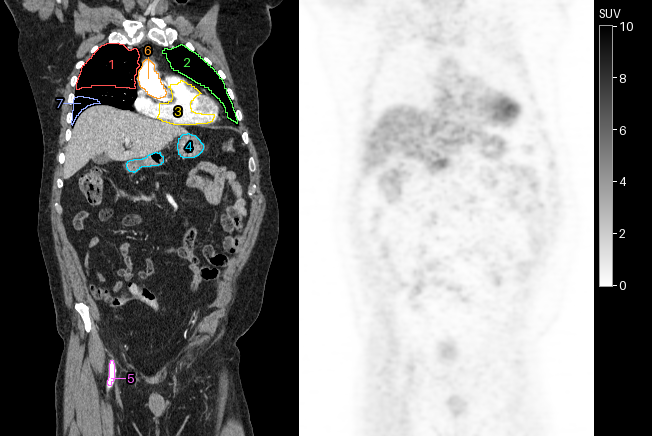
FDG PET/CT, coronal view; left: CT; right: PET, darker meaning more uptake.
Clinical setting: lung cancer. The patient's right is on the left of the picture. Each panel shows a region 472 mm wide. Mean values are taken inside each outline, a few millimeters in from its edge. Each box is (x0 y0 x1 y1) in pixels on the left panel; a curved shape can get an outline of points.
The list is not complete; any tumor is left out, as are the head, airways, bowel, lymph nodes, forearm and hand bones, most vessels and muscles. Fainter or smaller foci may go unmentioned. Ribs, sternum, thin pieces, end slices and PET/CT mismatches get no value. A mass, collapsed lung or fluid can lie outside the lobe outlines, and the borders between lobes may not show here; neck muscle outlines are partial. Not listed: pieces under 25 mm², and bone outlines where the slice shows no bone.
The plane lies in the front part of the trunk.
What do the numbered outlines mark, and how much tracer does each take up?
1: right upper lobe, SUVmean about 0.4, well below the liver
2: left upper lobe, SUVmean about 0.4, well below the liver
3: right ventricle, SUVmean about 2.0, below the liver
4: stomach, SUVmean about 2.2, similar to the liver
5: right external iliac or femoral artery
6: aorta, SUVmean about 1.5, below the liver
7: right lower lobe
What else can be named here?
Gallbladder: (92 153 109 164); SUVmean about 1.2, below the liver
Liver: (63 105 187 177); SUVmean about 2.5
Right middle lobe: (75 86 134 109); SUVmean about 0.5, well below the liver
Myocardium: (191 94 218 113); SUVmean about 4.9, above the liver
Right atrium: (133 89 158 117); SUVmean about 2.2, similar to the liver
Portal and splenic vein: (124 137 130 145)
Pulmonary artery: (164 74 180 85); SUVmean about 1.6, below the liver
Right iliopsoas: (88 328 104 372); SUVmean about 1.1
Right ilium: (75 302 89 331); SUVmean about 1.1
Left clavicle: (153 18 164 28)
Right clavicle: (123 20 141 37); SUVmean about 1.2
Sternum: (148 26 166 45) and (133 30 143 42)
Right ribs: (108 32 123 42) and (90 45 97 52) and (76 61 83 67) and (70 76 76 85) and (68 93 73 102) and (67 113 71 121) and (65 129 69 139) and (59 152 63 162) and (57 178 61 186)
Left ribs: (172 30 177 38) and (186 43 193 49) and (204 58 210 63) and (218 69 224 77) and (227 88 233 98) and (236 110 240 119) and (242 131 247 142) and (249 157 254 170)